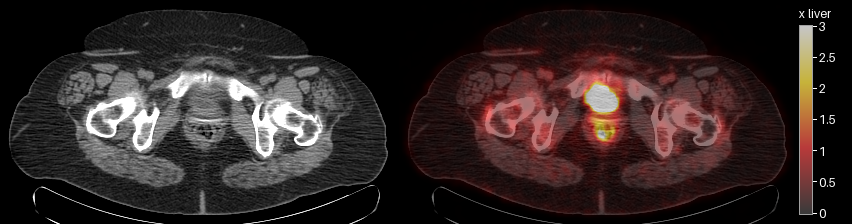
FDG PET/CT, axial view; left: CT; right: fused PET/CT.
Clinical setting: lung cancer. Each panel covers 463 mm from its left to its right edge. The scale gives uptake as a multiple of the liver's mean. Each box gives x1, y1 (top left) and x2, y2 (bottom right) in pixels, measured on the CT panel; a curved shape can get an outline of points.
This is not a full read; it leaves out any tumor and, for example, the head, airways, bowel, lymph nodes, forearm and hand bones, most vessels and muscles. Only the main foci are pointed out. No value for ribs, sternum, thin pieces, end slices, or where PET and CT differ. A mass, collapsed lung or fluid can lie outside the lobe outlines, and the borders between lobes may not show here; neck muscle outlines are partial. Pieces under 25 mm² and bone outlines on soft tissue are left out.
Pelvic level.
[{"structure": "urinary bladder", "location": "x1=188 y1=81 x2=226 y2=109", "uptake": "peak above 3 times the liver's mean, the top of the scale"}, {"structure": "left femoral artery", "location": "x1=269 y1=74 x2=275 y2=81"}, {"structure": "right femoral artery", "location": "x1=138 y1=69 x2=144 y2=77"}, {"structure": "left femoral vein", "location": "x1=259 y1=76 x2=268 y2=85"}, {"structure": "right femoral vein", "location": "x1=145 y1=71 x2=153 y2=79"}, {"structure": "left gluteus maximus", "location": "x1=225 y1=144 x2=328 y2=187", "uptake": "mean uptake 0.3 times the liver's"}, {"structure": "right gluteus maximus", "location": "x1=81 y1=138 x2=181 y2=185", "uptake": "mean uptake 0.3 times the liver's"}, {"structure": "left iliopsoas", "location": "x1=275 y1=77 x2=303 y2=106", "uptake": "mean uptake 0.3 times the liver's"}, {"structure": "right iliopsoas", "location": "x1=110 y1=71 x2=137 y2=91", "uptake": "mean uptake 0.4 times the liver's"}, {"structure": "left acetabulum, superior pubic ramus and ischium", "location": "outline 226,79 234,79 250,89 257,97 258,116 265,118 276,128 268,155 263,156 256,148 252,120 256,102 248,96 239,100 232,97 223,80", "uptake": "mean uptake 0.6 times the liver's"}, {"structure": "left pubic body", "location": "x1=208 y1=76 x2=215 y2=80"}, {"structure": "right ischium", "location": "x1=133 y1=108 x2=158 y2=150", "uptake": "mean uptake 0.8 times the liver's"}, {"structure": "right pubic bone", "location": "x1=168 y1=74 x2=203 y2=97"}, {"structure": "left femur", "location": "x1=264 y1=98 x2=321 y2=145", "uptake": "mean uptake 0.4 times the liver's"}, {"structure": "right femur", "location": "x1=86 y1=93 x2=140 y2=137", "uptake": "mean uptake 0.6 times the liver's"}]
Further areas of uptake in the abdomen or pelvis: x1=197 y1=122 x2=214 y2=139; peak above 3 times the liver's mean, the top of the scale.